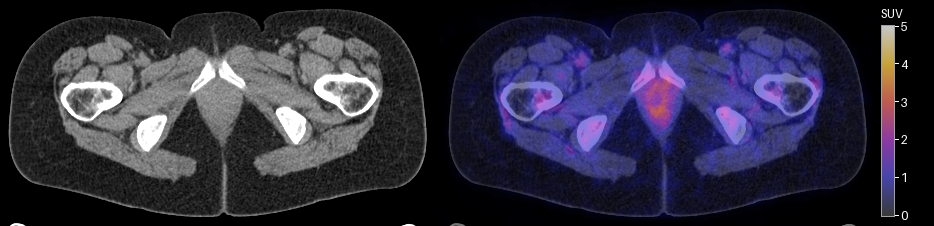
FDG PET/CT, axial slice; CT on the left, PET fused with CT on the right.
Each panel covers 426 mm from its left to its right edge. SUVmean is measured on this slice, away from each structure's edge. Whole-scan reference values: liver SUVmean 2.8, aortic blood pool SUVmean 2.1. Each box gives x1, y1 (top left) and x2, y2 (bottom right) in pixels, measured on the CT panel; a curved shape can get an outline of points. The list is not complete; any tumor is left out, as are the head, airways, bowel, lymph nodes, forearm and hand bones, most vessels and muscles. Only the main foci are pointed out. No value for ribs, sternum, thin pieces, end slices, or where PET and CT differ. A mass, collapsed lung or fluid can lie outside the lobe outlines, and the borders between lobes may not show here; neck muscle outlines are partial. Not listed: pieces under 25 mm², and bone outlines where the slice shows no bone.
Pelvis.
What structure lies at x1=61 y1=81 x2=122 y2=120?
Right femur, SUVmean 0.9.
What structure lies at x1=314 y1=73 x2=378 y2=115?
Left femur, SUVmean 0.8.
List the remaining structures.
Right iliopsoas: x1=106 y1=63 x2=131 y2=82; SUVmean 1.1
Left pubic bone: x1=218 y1=60 x2=247 y2=90
Right gluteus maximus: outline 71,122 108,134 135,151 167,152 191,160 193,170 180,176 149,175 83,147 67,128; SUVmean 0.7
Right ischium: x1=137 y1=116 x2=167 y2=150; SUVmean 1.5
Left ischium: x1=275 y1=106 x2=305 y2=144; SUVmean 1.4
Right pubic bone: x1=189 y1=62 x2=214 y2=95
Left gluteus maximus: x1=260 y1=123 x2=367 y2=175; SUVmean 0.7
Left iliopsoas: x1=301 y1=52 x2=328 y2=75; SUVmean 0.9